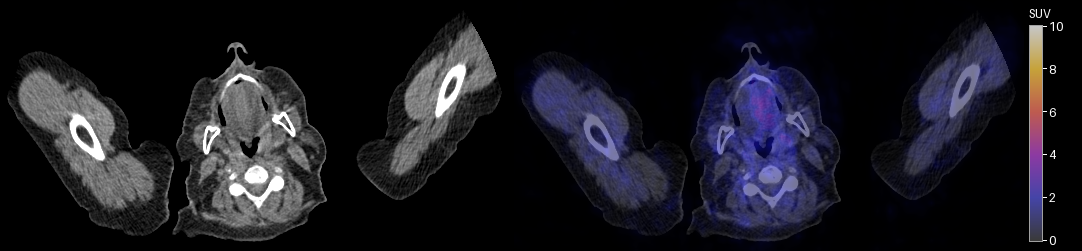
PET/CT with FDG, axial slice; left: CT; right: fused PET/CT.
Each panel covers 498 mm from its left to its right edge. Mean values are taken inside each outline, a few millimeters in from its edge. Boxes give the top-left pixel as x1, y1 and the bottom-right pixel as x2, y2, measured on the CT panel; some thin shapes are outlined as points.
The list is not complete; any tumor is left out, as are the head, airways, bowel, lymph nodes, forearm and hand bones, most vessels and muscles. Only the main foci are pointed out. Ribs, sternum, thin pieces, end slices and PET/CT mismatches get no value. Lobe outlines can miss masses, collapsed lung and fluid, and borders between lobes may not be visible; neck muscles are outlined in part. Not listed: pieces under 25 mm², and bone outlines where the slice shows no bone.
Level of the middle cervical spine.
The left humerus is at x1=435 y1=63 x2=465 y2=116, SUVmean 0.7. Right humerus, x1=69 y1=113 x2=104 y2=160, SUVmean 1.0. Cervical vertebrae (parts of two levels), x1=244 y1=165 x2=267 y2=183 and x1=229 y1=173 x2=236 y2=178 and outline 277,176 283,181 282,187 277,191 269,192 259,207 245,192 238,191 234,195 229,191 229,187 236,184 254,198 260,198, SUVmean 1.4.